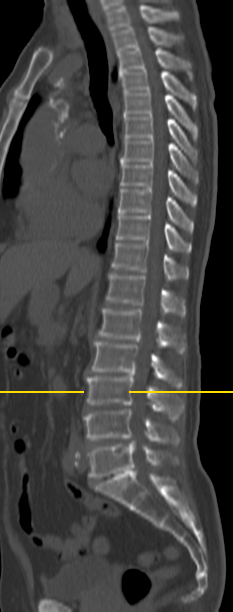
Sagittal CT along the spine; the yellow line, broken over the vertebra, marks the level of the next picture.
Level: L3.
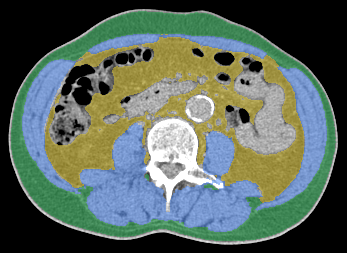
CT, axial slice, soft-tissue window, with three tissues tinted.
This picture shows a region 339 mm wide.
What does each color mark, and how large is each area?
Yellow: visceral fat, 141 cm²
Green: subcutaneous fat, 123 cm²
Blue: skeletal muscle, 163 cm²